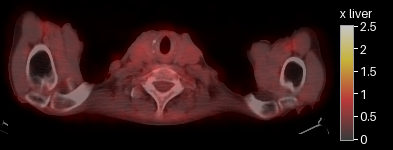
18F-FDG PET/CT, axial slice; PET fused with CT.
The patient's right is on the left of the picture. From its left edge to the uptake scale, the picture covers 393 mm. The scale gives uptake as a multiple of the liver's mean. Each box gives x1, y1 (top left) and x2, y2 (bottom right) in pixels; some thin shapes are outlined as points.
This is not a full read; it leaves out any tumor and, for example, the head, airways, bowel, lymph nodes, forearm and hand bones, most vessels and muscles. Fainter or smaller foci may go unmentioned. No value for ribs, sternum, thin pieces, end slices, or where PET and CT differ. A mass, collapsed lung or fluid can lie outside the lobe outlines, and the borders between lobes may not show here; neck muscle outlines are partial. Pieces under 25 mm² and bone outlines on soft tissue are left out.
The slice passes through the thoracic inlet.
[{"structure": "left thyroid lobe", "location": "x1=175 y1=50 x2=181 y2=61"}, {"structure": "right thyroid lobe", "location": "x1=146 y1=47 x2=153 y2=57"}, {"structure": "left deep back muscles", "location": "x1=167 y1=99 x2=186 y2=117", "uptake": "mean uptake 0.3 times the liver's"}, {"structure": "right deep back muscles", "location": "x1=134 y1=95 x2=153 y2=114", "uptake": "mean uptake 0.3 times the liver's"}, {"structure": "left clavicle", "location": "x1=251 y1=98 x2=264 y2=112"}, {"structure": "right clavicle", "location": "x1=51 y1=85 x2=88 y2=108", "uptake": "mean uptake 0.2 times the liver's"}, {"structure": "left humerus", "location": "x1=280 y1=57 x2=305 y2=92", "uptake": "mean uptake 0.1 times the liver's"}, {"structure": "right humerus", "location": "x1=26 y1=44 x2=56 y2=90", "uptake": "mean uptake 0.1 times the liver's"}, {"structure": "left scapula", "location": "x1=281 y1=97 x2=292 y2=102"}, {"structure": "right scapula", "location": "x1=27 y1=90 x2=50 y2=106"}, {"structure": "vertebrae (parts of two levels)", "location": "outline 160,67 167,67 194,83 194,87 186,87 170,98 157,115 155,99 140,83 134,83 133,80 and x1=131 y1=88 x2=139 y2=97", "uptake": "mean uptake 0.5 times the liver's"}]